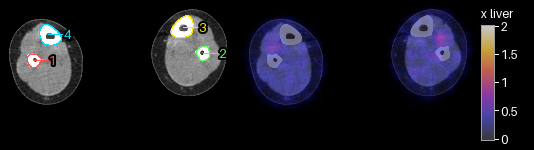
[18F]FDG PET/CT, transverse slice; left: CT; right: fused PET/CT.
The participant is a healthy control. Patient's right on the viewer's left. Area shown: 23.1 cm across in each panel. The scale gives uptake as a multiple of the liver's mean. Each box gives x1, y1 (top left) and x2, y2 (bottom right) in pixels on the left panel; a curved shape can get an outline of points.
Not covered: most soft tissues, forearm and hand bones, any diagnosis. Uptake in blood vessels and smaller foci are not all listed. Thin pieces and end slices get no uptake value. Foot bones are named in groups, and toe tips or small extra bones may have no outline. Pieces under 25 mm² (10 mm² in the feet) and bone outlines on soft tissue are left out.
Lower legs.
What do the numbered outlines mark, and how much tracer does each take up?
1: right fibula
2: left fibula
3: left tibia, mean uptake 0.1 times the liver's
4: right tibia, mean uptake 0.1 times the liver's